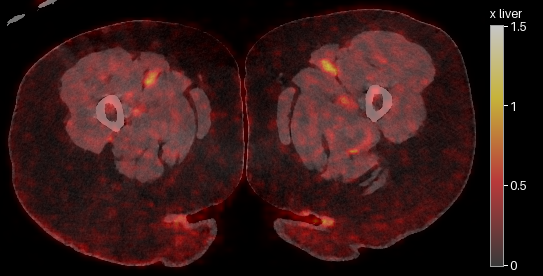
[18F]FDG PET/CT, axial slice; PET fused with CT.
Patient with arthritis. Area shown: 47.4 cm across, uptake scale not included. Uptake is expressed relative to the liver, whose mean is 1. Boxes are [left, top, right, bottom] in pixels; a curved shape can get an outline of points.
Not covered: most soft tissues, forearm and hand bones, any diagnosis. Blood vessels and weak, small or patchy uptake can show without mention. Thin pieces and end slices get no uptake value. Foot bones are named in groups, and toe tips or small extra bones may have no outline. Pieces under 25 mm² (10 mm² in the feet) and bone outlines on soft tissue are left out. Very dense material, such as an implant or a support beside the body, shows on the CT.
Thigh level.
| Structure | Location | Uptake |
|---|---|---|
| left femur | [366, 84, 392, 120] | mean uptake 0.2 times the liver's |
| right femur | [95, 93, 123, 131] | mean uptake 0.3 times the liver's |